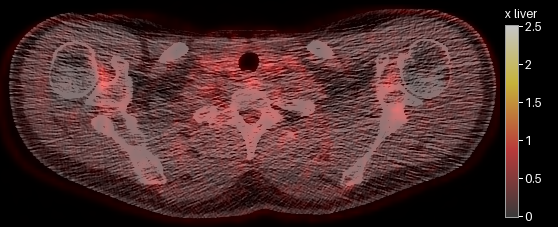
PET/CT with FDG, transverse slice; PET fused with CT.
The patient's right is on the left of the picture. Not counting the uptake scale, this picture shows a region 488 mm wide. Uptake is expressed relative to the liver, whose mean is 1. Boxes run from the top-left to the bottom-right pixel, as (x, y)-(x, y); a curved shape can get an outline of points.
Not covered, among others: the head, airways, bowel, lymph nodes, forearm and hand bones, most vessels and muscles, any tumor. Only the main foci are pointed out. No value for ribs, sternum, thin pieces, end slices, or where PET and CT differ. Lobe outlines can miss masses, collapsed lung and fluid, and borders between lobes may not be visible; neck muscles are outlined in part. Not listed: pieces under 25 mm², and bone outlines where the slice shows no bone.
Lower neck and top of the chest.
| Structure | Location | Uptake |
|---|---|---|
| left thyroid lobe | (258, 49)-(274, 67) | - |
| right thyroid lobe | (224, 50)-(241, 70) | - |
| left deep back muscles | (259, 131)-(291, 173) | mean uptake 0.3 times the liver's |
| right deep back muscles | (209, 128)-(244, 170) | mean uptake 0.4 times the liver's |
| left clavicle | (307, 41)-(333, 59) | mean uptake 0.2 times the liver's |
| right clavicle | (159, 42)-(187, 62) | mean uptake 0.2 times the liver's |
| left humerus | (397, 38)-(450, 97) | mean uptake 0.2 times the liver's |
| right humerus | (48, 41)-(99, 99) | mean uptake 0.2 times the liver's |
| left scapula | outline (381, 54) (388, 58) (381, 78) (388, 83) (400, 81) (422, 102) (405, 109) (406, 122) (376, 149) (362, 178) (356, 183) (346, 184) (342, 182) (344, 170) (375, 139) (373, 118) (382, 109) (372, 94) (376, 59) | mean uptake 0.4 times the liver's |
| right scapula | outline (114, 56) (127, 63) (131, 80) (131, 97) (125, 112) (137, 121) (132, 140) (159, 156) (163, 175) (160, 182) (147, 183) (137, 177) (125, 152) (91, 124) (100, 108) (84, 105) (99, 81) (110, 81) (115, 76) (111, 64) | mean uptake 0.4 times the liver's |
| vertebrae (parts of three levels) | (232, 88)-(265, 99) and outline (263, 99) (268, 100) (268, 105) (281, 118) (262, 132) (253, 155) (248, 158) (248, 149) (239, 128) (235, 124) (211, 127) (209, 119) (235, 100) (245, 106) (238, 111) (242, 121) (253, 125) (259, 121) (262, 112) (249, 105) (256, 105) and (283, 129)-(291, 136) | mean uptake 0.5 times the liver's |
| right rib | (194, 105)-(219, 121) | - |
| left rib | (275, 100)-(315, 114) | - |